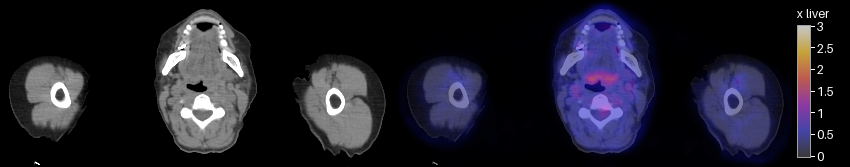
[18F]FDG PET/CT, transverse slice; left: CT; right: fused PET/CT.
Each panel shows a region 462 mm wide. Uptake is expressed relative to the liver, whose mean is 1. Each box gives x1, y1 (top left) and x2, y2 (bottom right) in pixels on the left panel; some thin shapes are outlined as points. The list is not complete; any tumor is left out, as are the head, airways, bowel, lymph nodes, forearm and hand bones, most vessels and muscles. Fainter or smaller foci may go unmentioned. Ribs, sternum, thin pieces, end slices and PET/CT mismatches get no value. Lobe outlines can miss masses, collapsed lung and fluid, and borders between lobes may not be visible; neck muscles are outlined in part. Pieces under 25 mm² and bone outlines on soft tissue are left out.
Level of the middle cervical spine.
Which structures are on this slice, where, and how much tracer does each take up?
Left humerus x1=326 y1=88 x2=344 y2=115: mean uptake 0.4 times the liver's. Right humerus, x1=51 y1=83 x2=70 y2=107, mean uptake 0.3 times the liver's. Cervical vertebrae (parts of two levels): x1=194 y1=95 x2=209 y2=107 and outline 210,104 216,109 221,108 223,115 212,119 203,129 191,117 183,117 181,114 182,109 188,109 197,120 203,122 213,114 211,109 205,108.
Focal uptake at the level of the middle of the neck, near the midline, in front of the spine, at x1=190 y1=76 x2=197 y2=81: peak uptake 1.6 times the liver's mean. A focus of increased uptake lies at the level of the middle of the neck, near the midline, in front of the spine, at x1=206 y1=77 x2=215 y2=80; peak uptake 1.5 times the liver's mean.